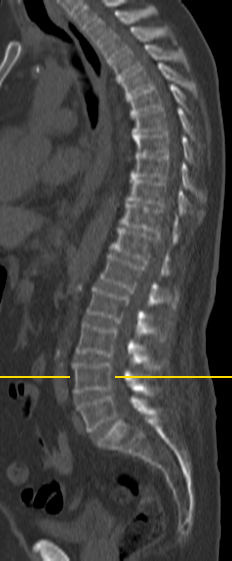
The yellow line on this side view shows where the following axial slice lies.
The line runs through the body of L4.
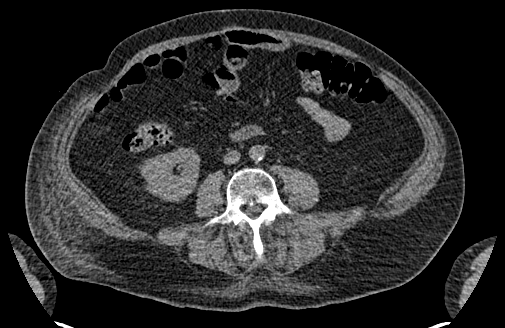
CT, axial slice, soft-tissue window.
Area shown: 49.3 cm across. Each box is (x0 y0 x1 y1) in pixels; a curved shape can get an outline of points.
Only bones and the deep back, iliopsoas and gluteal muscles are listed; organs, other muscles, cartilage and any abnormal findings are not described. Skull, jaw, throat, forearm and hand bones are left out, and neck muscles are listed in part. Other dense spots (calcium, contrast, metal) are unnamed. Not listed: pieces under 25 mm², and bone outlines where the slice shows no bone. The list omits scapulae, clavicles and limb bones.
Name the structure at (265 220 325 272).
Left paraspinal muscles.
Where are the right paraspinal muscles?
At (189 228 253 275).
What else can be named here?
Left psoas muscle: (277 168 317 207)
L4: outline 242,170 261,170 271,176 278,198 289,210 278,212 272,220 264,218 261,221 258,227 260,255 253,243 255,231 243,218 237,223 215,221 207,224 227,209 227,185 232,176
Right psoas muscle: (197 173 224 215)